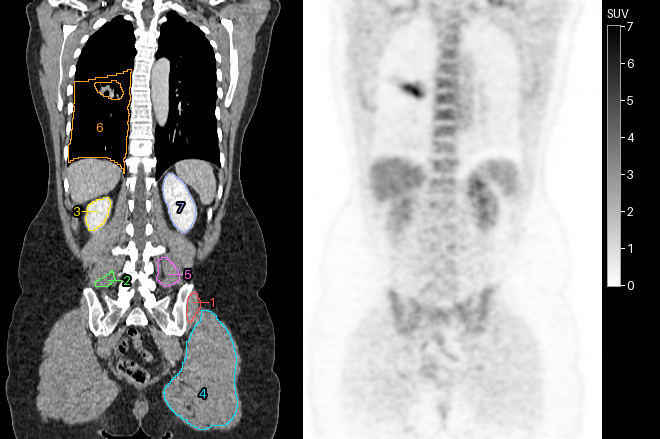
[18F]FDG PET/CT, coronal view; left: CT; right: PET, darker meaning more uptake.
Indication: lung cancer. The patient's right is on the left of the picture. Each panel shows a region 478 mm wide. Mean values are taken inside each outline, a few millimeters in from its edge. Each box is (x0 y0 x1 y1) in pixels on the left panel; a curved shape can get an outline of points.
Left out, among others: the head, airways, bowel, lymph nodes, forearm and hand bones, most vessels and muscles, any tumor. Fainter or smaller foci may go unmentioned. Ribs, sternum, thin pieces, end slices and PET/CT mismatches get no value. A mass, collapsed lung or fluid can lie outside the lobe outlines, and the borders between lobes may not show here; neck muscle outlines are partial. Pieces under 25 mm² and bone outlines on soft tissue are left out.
The plane lies in the back part of the trunk.
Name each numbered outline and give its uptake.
1: left gluteus medius, SUVmean 1.0
2: right deep back muscles
3: right kidney, SUVmean 2.7, similar to the liver
4: left gluteus maximus, SUVmean 0.8
5: left deep back muscles, SUVmean 0.8
6: right lower lobe, SUVmean 0.6, well below the liver
7: left kidney, SUVmean 3.0, similar to the liver
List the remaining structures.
Liver: (68 158 120 202); SUVmean 2.9
Left lower lobe: (156 69 219 177); SUVmean 0.6, well below the liver
Left upper lobe: (156 11 216 91); SUVmean 0.5, well below the liver
Right upper lobe: (76 17 134 80); SUVmean 0.5, well below the liver
Spleen: (175 159 214 203); SUVmean 2.1, below the liver
Aorta: (151 58 169 125); SUVmean 1.9, below the liver
Right gluteus maximus: (43 308 115 421); SUVmean 0.8
Right gluteus medius: (80 298 87 314)
Right psoas: (119 199 124 222)
Left ilium: (168 283 191 335); SUVmean 2.4
Right ilium: (84 289 105 335); SUVmean 2.5
Sacrum: (144 296 170 333) and (102 296 128 333) and (126 310 146 325); SUVmean 2.4
Left clavicle: (210 0 223 5)
Right clavicle: (66 0 85 10); SUVmean 1.2
Left scapula: outline 223,17 230,17 231,42 236,51 237,69 235,87 227,106 225,98 230,83 230,39 228,30 221,22; SUVmean 1.5
Right scapula: outline 65,23 75,24 75,29 73,31 71,31 69,35 66,36 66,38 64,39 64,42 62,45 62,52 60,58 61,80 59,83 59,87 58,88 59,90 59,97 61,98 61,110 59,110 57,108 58,86 60,80 59,62 60,61 60,53 62,50 62,43 63,42 63,24 and (49 0 65 7); SUVmean 1.5
Vertebrae (parts of 18 levels): (135 0 143 3) and (154 0 160 3) and (123 0 141 14) and (153 2 170 14) and (135 13 141 27) and (149 13 157 31) and (137 32 155 46) and (135 47 153 61) and (132 62 150 76) and (131 75 148 89) and (131 92 150 106) and (131 107 150 121) and (130 124 152 138) and (130 141 150 155) and (129 158 138 172) and (142 158 150 170) and (127 178 134 188) and (146 178 153 188) and (129 201 132 209) and (146 201 150 211) and (125 223 132 235) and (145 223 152 234) and (123 240 136 271) and outline 147,242 150,242 153,248 163,246 165,250 148,255 145,271 142,253 and (112 246 120 254) and outline 126,261 128,261 129,274 141,272 147,280 150,280 146,290 142,288 142,283 138,277 135,277 128,288 125,288 123,281 128,274 123,271 123,266 and (147 263 153 273) and (118 281 133 299) and (151 281 155 290) and (139 287 148 299); SUVmean 3.1
Right ribs: (123 15 130 20) and (95 19 105 27) and (134 30 137 37) and (81 36 87 42) and (74 49 80 57) and (70 66 75 76) and (67 84 72 95) and (68 103 72 113) and (67 122 70 134) and (64 146 67 158) and (64 178 67 190) and (73 206 75 215)
Left ribs: (171 4 183 12) and (159 17 165 22) and (200 26 208 33) and (156 32 158 37) and (210 41 216 48) and (215 54 219 63) and (217 69 220 80) and (217 88 221 98) and (215 107 218 119) and (217 129 220 142) and (219 152 223 166) and (152 158 155 166) and (218 186 221 196) and (207 208 210 217)
Increased uptake in or close to the left kidney lies at (173 180 178 187) and (178 199 180 202); brightest of these: peak SUV 4.7 in this picture.
There is a focus of increased uptake in the right lung field, in or next to the right lower lobe (peak SUV 6.9 in this picture), at (100 84 118 97).